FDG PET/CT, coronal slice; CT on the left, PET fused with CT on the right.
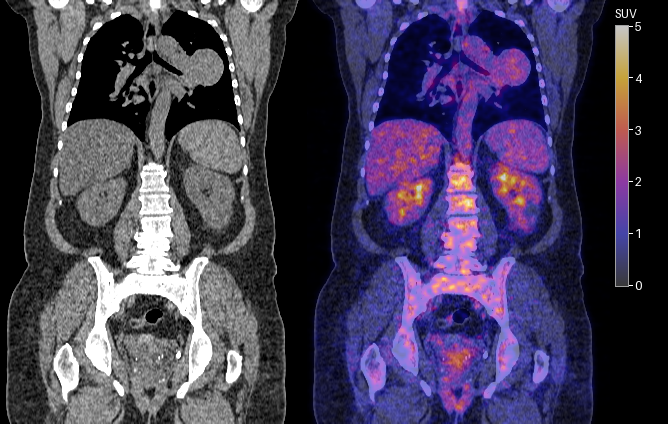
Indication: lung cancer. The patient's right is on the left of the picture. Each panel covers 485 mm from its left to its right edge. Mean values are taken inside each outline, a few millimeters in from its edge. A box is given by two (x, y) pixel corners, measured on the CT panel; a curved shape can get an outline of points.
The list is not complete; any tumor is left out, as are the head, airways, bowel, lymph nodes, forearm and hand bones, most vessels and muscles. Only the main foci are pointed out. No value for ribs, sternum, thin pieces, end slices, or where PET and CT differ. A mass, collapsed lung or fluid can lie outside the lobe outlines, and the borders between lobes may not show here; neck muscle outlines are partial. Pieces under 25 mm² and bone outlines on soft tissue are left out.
The plane lies in the back part of the trunk.
On this slice:
Right adrenal: (126, 159)-(130, 168)
Left kidney: (184, 165)-(234, 228); mean SUV 2.4, similar to the liver
Right kidney: (77, 178)-(125, 224); mean SUV 2.5, above the liver
Liver: (59, 120)-(135, 194); mean SUV 2.1
Lower lobe of the left lung: (166, 88)-(238, 140); mean SUV 0.7, well below the liver
Lower lobe of the right lung: (67, 77)-(148, 140) and (123, 86)-(127, 93); mean SUV 0.5, well below the liver
Middle lobe of the right lung: (104, 75)-(114, 78)
Upper lobe of the left lung: outline (176, 11) (182, 11) (189, 17) (209, 24) (214, 33) (217, 34) (226, 56) (231, 89) (210, 87) (218, 83) (224, 70) (224, 62) (213, 48) (199, 46) (193, 52) (187, 53) (172, 35) (162, 33) (164, 24) (168, 22) and (196, 86)-(203, 89); mean SUV 0.4, well below the liver
Upper lobe of the right lung: (80, 15)-(141, 80); mean SUV 0.5, well below the liver
Spleen: (178, 120)-(241, 172); mean SUV 1.8, similar to the liver
Aorta: (148, 90)-(170, 157) and (159, 36)-(177, 55); mean SUV 1.6, below the liver
Pulmonary artery: (173, 54)-(186, 68); mean SUV 1.4, below the liver
Left gluteus maximus: (244, 325)-(256, 369); mean SUV 0.7
Right gluteus maximus: (41, 304)-(53, 342); mean SUV 0.7
Left gluteus medius: (201, 263)-(252, 348); mean SUV 0.7
Right gluteus medius: (53, 261)-(94, 348); mean SUV 0.8
Left gluteus minimus: (211, 332)-(223, 344)
Right gluteus minimus: outline (91, 308) (92, 324) (85, 339) (79, 344) (72, 344) (72, 341) (77, 337) (77, 334) (85, 324) (87, 313)
Left psoas muscle: (169, 193)-(189, 254); mean SUV 0.8
Right psoas muscle: (114, 186)-(139, 256); mean SUV 0.9
Left iliac bone, acetabulum and ischium: outline (197, 257) (206, 257) (207, 259) (198, 276) (197, 286) (200, 327) (210, 341) (211, 355) (200, 374) (189, 383) (183, 397) (177, 397) (176, 390) (178, 386) (189, 380) (188, 353) (194, 331) (194, 326) (183, 314) (185, 296) (187, 295) (185, 272); mean SUV 1.7
Right pelvic bone: (85, 257)-(114, 374); mean SUV 1.6
Right ischiopubic ramus and ischium: (113, 381)-(123, 395)
Sacrum: (110, 272)-(186, 312); mean SUV 2.4
Left clavicle: (201, 0)-(209, 3)
Right clavicle: (102, 0)-(110, 3)
Left femur: (226, 351)-(240, 384); mean SUV 1.1
Right femur: (54, 343)-(78, 400); mean SUV 1.4
Left humerus: (240, 0)-(261, 12); mean SUV 0.9
Right humerus: (49, 0)-(67, 8); mean SUV 1.1
Left scapula: (219, 0)-(224, 3)
Right scapula: (86, 0)-(92, 3)
Vertebrae (parts of 7 levels): (150, 0)-(159, 7) and (143, 163)-(161, 170) and (140, 171)-(167, 190) and (138, 195)-(172, 213) and (140, 216)-(171, 235) and (138, 235)-(168, 254) and (126, 255)-(178, 273); mean SUV 2.8
Right ribs: (110, 13)-(120, 18) and (93, 23)-(101, 29) and (83, 38)-(89, 44) and (77, 53)-(82, 61) and (76, 71)-(79, 78) and (72, 88)-(76, 95) and (66, 103)-(71, 112) and (62, 122)-(65, 130) and (58, 143)-(61, 149) and (53, 167)-(56, 175)
Left ribs: (187, 11)-(197, 16) and (208, 21)-(217, 25) and (220, 34)-(226, 40) and (226, 47)-(231, 53) and (229, 64)-(233, 70) and (232, 81)-(236, 87) and (234, 96)-(239, 104) and (238, 114)-(241, 125) and (241, 137)-(243, 145) and (244, 165)-(247, 173)
Increased uptake in or close to the left kidney lies at (191, 173)-(199, 181), (204, 178)-(207, 183) and (209, 199)-(214, 203); brightest of these: peak above the display maximum of SUV 5. On PET there is increased uptake at (91, 193)-(93, 196), (94, 210)-(95, 215) and (109, 184)-(114, 198), in or next to the right kidney (brightest of these: peak above the display maximum of SUV 5).